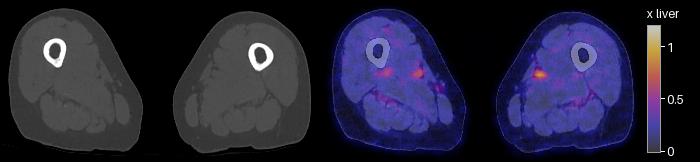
18F-FDG PET/CT, transverse slice (bone window); left: CT; right: fused PET/CT.
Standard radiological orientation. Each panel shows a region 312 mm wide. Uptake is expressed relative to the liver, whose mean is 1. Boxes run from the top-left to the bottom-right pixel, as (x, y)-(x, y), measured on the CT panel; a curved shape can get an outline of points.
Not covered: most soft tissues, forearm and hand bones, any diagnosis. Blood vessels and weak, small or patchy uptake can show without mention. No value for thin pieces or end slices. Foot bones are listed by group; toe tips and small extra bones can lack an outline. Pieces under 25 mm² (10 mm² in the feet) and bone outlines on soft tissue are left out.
Thighs.
[{"structure": "left femur", "location": "(249, 40)-(274, 70)", "uptake": "mean uptake 0.1 times the liver's"}, {"structure": "right femur", "location": "(43, 36)-(66, 67)", "uptake": "mean uptake 0.2 times the liver's"}]